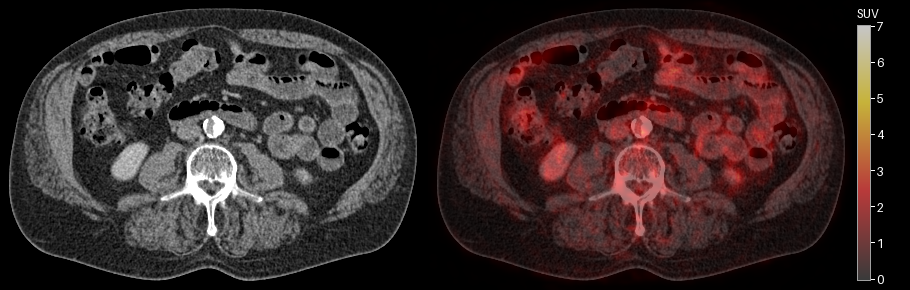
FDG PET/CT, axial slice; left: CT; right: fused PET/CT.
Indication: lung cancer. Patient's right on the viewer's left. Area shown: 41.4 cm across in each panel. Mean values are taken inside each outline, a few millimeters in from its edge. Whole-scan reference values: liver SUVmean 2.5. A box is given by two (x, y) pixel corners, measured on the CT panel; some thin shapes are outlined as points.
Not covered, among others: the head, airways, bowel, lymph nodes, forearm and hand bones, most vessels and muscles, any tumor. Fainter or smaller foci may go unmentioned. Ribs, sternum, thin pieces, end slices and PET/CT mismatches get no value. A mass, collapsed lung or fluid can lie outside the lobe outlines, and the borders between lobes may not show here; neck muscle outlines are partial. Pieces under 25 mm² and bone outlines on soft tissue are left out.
Abdomen.
The left kidney is at (295, 170)-(310, 183). Right kidney (112, 142)-(148, 180): SUVmean 2.0, below the liver. Aorta (204, 116)-(223, 135): SUVmean 2.1, below the liver. Inferior vena cava (177, 122)-(200, 140): SUVmean 1.9, below the liver. Left deep back muscles (218, 202)-(293, 254): SUVmean 0.7. Right deep back muscles (129, 202)-(205, 254): SUVmean 0.7. Left psoas, (241, 144)-(282, 190), SUVmean 0.9. Right psoas, (138, 144)-(179, 189), SUVmean 0.9. Vertebra outline (203, 145) (225, 148) (236, 162) (236, 186) (260, 198) (257, 201) (248, 195) (227, 193) (214, 207) (214, 234) (207, 232) (206, 205) (193, 193) (180, 193) (161, 200) (186, 186) (187, 159) (192, 151): SUVmean 1.6.